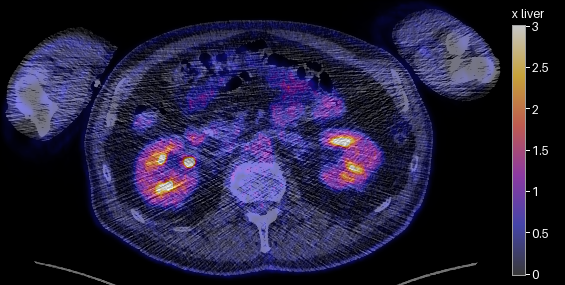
PET/CT with FDG, axial view; fused image.
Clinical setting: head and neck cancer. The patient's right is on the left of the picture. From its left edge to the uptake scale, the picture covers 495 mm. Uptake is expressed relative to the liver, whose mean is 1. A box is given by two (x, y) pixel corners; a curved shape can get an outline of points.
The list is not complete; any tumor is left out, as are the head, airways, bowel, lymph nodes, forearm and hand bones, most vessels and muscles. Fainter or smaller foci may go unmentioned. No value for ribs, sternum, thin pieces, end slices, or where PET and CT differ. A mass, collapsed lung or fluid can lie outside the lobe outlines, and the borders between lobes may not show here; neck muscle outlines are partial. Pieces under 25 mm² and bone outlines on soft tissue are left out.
The slice passes through the abdomen.
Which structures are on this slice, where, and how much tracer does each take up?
Left kidney, (318, 129)-(378, 188), mean uptake 1.6 times the liver's. Right kidney (135, 135)-(198, 205): mean uptake 1.6 times the liver's. The pancreas is at (207, 118)-(241, 142), mean uptake 0.6 times the liver's. Aorta (247, 135)-(271, 157): mean uptake 0.9 times the liver's. Inferior vena cava at (218, 145)-(234, 154). Left deep back muscles, (271, 216)-(347, 257), mean uptake 0.3 times the liver's. Right deep back muscles, (172, 224)-(258, 258), mean uptake 0.2 times the liver's. The left psoas is at (291, 182)-(296, 200). Right psoas: (220, 184)-(231, 209). Left humerus at (451, 66)-(474, 83). Right humerus, (14, 72)-(57, 135), mean uptake 0.2 times the liver's. Vertebra (235, 164)-(284, 202) and outline (275, 209) (278, 210) (276, 217) (267, 225) (268, 249) (263, 252) (259, 228) (249, 218) (248, 213) (262, 216): mean uptake 0.6 times the liver's. The right ribs are at (107, 113)-(110, 125) and (103, 165)-(110, 180) and (132, 210)-(143, 221) and (174, 227)-(190, 230). Left ribs at (411, 156)-(417, 170) and (376, 200)-(389, 211).
Increased uptake in or close to the left kidney lies at (330, 136)-(354, 146) and (347, 162)-(362, 173); brightest of these: peak above 3 times the liver's mean, the top of the scale. On PET there is increased uptake at (146, 152)-(166, 164), (154, 179)-(179, 195) and (183, 157)-(194, 167), in or next to the right kidney (brightest of these: peak above 3 times the liver's mean, the top of the scale).